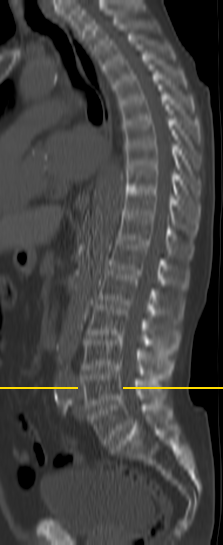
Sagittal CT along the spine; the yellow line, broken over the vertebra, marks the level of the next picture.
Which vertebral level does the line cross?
Level: L4.
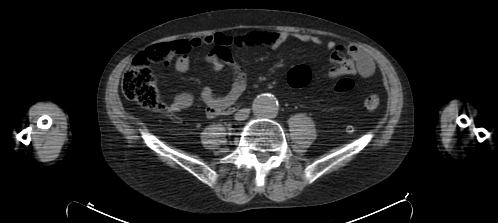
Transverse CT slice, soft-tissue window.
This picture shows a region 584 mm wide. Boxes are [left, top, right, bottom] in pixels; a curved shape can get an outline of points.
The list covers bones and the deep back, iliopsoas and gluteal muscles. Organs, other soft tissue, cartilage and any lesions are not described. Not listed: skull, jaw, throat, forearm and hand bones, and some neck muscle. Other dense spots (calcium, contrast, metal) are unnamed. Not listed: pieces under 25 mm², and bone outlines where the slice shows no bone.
L4 vertebra: [222, 119, 290, 185]. Left ilium at outline 368,134 371,135 370,139 360,150 332,165 312,181 307,178 307,167. Right ilium: outline 143,132 152,135 168,148 204,164 215,174 214,180 209,184 174,160 155,151 145,142. Left deep back muscles at [267, 168, 303, 200]. The right deep back muscles are at [216, 170, 254, 202]. Right gluteus medius: [158, 156, 178, 168]. Left psoas: [289, 115, 314, 151]. The right psoas is at [202, 124, 228, 151].